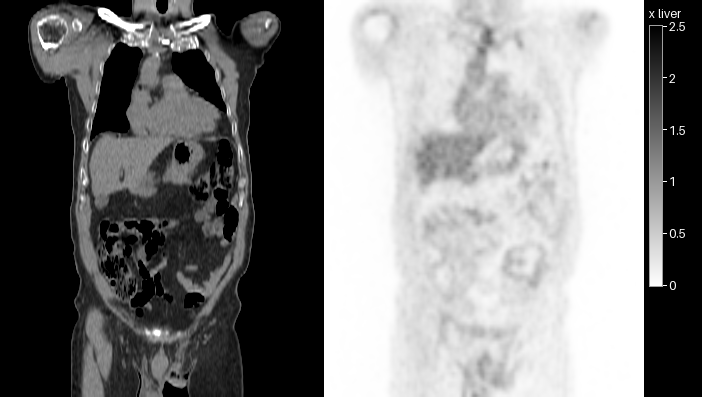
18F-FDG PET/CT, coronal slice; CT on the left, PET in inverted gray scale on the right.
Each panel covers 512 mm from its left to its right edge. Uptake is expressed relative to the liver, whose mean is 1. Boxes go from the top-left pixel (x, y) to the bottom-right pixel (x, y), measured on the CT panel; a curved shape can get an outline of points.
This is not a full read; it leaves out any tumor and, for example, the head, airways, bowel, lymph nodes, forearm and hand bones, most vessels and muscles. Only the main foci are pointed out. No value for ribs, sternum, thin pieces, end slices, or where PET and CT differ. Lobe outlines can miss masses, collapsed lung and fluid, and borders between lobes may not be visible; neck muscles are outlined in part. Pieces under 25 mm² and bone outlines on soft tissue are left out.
The plane lies in the front part of the trunk.
Gallbladder: (95, 194) to (107, 208). The liver is at (89, 134) to (173, 196), mean uptake on this slice 1.0 times the whole liver's mean. Right middle lobe, (92, 88) to (130, 137), mean uptake 0.3 times the liver's. Left upper lobe, (172, 50) to (225, 108), mean uptake 0.2 times the liver's. Right upper lobe (100, 44) to (141, 96): mean uptake 0.2 times the liver's. Pancreas at (163, 169) to (185, 180). Stomach (168, 141) to (202, 174) and (129, 172) to (156, 196): mean uptake 0.6 times the liver's. The left thyroid lobe is at (165, 3) to (175, 18). The right thyroid lobe is at (149, 0) to (159, 18). Myocardium at (181, 97) to (218, 130). Right atrium, (127, 91) to (148, 130), mean uptake 0.8 times the liver's. The left ventricle is at (192, 106) to (212, 127), mean uptake 0.6 times the liver's. Right ventricle (148, 81) to (197, 137): mean uptake 0.7 times the liver's. The aorta is at (140, 59) to (158, 83). The pulmonary artery is at (165, 75) to (175, 80). Right pubic bone near the pubic tubercle: (153, 331) to (159, 337). The left clavicle is at (171, 16) to (208, 37), mean uptake 0.3 times the liver's. Right clavicle outline (99, 9) (107, 9) (108, 13) (113, 13) (116, 19) (119, 19) (120, 22) (125, 22) (126, 25) (151, 25) (149, 40) (141, 40) (140, 37) (136, 37) (135, 33) (124, 30) (120, 24) (106, 21) (100, 15): mean uptake 0.4 times the liver's. Right humerus, (37, 16) to (67, 49), mean uptake 0.2 times the liver's. Right scapula: (73, 22) to (80, 30). The sternum is at (171, 41) to (178, 49) and (162, 41) to (168, 43) and (145, 41) to (147, 46). Right ribs: (122, 34) to (132, 46) and (108, 44) to (113, 52) and (100, 63) to (103, 74) and (96, 84) to (99, 93) and (92, 103) to (96, 112) and (87, 119) to (91, 130) and (83, 141) to (87, 152) and (81, 169) to (85, 183). The left ribs are at (195, 38) to (197, 43) and (215, 72) to (218, 80) and (221, 88) to (225, 96) and (227, 106) to (230, 115) and (232, 122) to (236, 133) and (238, 144) to (241, 162).
There is a focus of increased uptake in the chest, near the midline, next to the sternum (peak uptake 1.5 times the liver's mean), at (163, 31) to (165, 40).